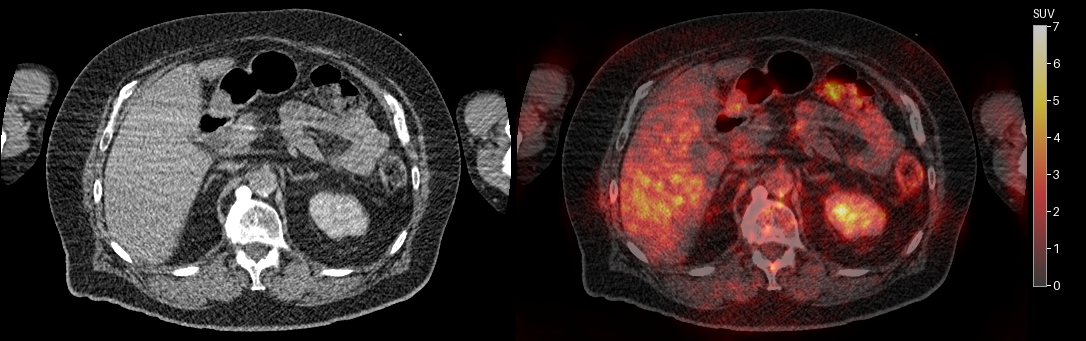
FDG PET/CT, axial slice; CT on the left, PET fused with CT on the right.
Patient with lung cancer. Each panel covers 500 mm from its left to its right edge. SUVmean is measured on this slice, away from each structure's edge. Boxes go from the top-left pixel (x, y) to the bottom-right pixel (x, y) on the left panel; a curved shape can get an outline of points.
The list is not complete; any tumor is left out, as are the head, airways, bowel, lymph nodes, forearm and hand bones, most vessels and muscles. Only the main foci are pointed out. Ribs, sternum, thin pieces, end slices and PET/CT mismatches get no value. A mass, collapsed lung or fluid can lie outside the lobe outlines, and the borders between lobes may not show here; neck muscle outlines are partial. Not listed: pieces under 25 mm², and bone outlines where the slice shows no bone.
The slice passes through the abdomen.
Left adrenal gland at (291, 173) to (314, 180). The right adrenal gland is at (204, 173) to (220, 189). Left kidney (309, 193) to (368, 237): SUVmean 3.4. Liver (104, 58) to (233, 263): SUVmean 2.1. The pancreas is at (220, 113) to (256, 152). Stomach, (209, 50) to (299, 117), SUVmean 0.8; within 1 cm of its outline or inside it: peak SUV 4.4 in this picture. Aorta, (249, 167) to (277, 195), SUVmean 2.1. The inferior vena cava is at (218, 161) to (240, 171). Portal and splenic vein at (237, 125) to (254, 141). Left deep back muscles, (264, 262) to (337, 300), SUVmean 0.7. Right deep back muscles, (152, 264) to (247, 305), SUVmean 0.8. The left humerus is at (503, 155) to (509, 173). Vertebrae (parts of two levels), (226, 185) to (287, 268) and (235, 250) to (243, 263) and (241, 258) to (271, 289), SUVmean 1.8. Right ribs at (100, 116) to (114, 148) and (94, 179) to (100, 200) and (111, 242) to (130, 261) and (172, 267) to (196, 274). The left ribs are at (397, 119) to (408, 141) and (412, 165) to (419, 188) and (391, 230) to (407, 252) and (323, 270) to (353, 275).
On PET there is increased uptake at (317, 204) to (341, 224) and (347, 221) to (352, 224), in or next to the left kidney (highest among them: peak SUV 6.7 in this picture).